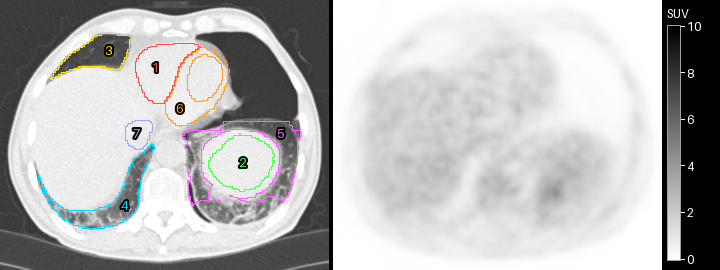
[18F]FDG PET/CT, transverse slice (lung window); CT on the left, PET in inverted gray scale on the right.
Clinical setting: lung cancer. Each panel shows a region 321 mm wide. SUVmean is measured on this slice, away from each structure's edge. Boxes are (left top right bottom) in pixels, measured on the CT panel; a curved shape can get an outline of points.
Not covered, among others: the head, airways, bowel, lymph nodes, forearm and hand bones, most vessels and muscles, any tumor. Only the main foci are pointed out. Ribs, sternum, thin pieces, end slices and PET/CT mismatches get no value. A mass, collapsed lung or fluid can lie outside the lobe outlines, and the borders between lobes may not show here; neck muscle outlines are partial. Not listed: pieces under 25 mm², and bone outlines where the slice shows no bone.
Level of the lung bases and upper abdomen.
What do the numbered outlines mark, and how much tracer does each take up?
1: right ventricle, SUVmean 1.5
2: spleen, SUVmean 2.5
3: right middle lobe, SUVmean 0.4
4: right lower lobe, SUVmean 1.0
5: left lower lobe, SUVmean 0.8
6: myocardium, SUVmean 1.7
7: inferior vena cava, SUVmean 2.0
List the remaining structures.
Liver: (35 69 149 208); SUVmean 2.0
Left upper lobe: (293 117 298 128)
Left ventricle: (188 55 221 100); SUVmean 1.5
Aorta: (156 140 184 166); SUVmean 1.7
Left deep back muscles: (168 230 223 249); SUVmean 0.9
Right deep back muscles: (113 230 158 251); SUVmean 0.9
Sternum: (164 29 183 36)
Vertebrae (parts of three levels): (144 169 186 223) and (145 223 183 240) and (159 246 164 253); SUVmean 2.4
Right ribs: (67 33 87 52) and (33 77 44 96) and (28 123 35 145) and (28 164 37 189) and (116 203 146 231) and (51 217 83 239)
Left ribs: (290 73 301 92) and (299 113 306 134) and (298 155 303 177) and outline 187,202 195,215 217,230 196,229 183,213 and (258 206 288 233)
There is also increased uptake at (220 189 225 195) (peak SUV 4.4 in this picture).